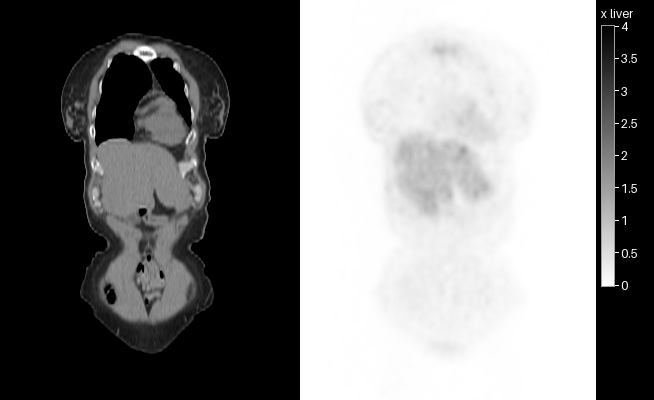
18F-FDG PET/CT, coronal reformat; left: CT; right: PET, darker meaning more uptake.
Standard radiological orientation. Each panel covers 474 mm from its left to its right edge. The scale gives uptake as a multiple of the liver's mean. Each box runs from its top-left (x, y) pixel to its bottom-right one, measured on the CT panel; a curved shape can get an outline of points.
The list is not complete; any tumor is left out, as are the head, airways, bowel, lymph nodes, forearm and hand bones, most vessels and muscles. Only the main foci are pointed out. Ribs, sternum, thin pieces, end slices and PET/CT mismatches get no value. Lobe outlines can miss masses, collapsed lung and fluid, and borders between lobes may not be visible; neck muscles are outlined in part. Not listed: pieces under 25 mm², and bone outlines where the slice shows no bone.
The plane lies in the front part of the trunk.
Structures:
- Gallbladder: (127, 216) to (137, 221)
- Liver: (98, 141) to (190, 215); mean uptake on this slice 0.9 times the whole liver's mean
- Right middle lobe: (96, 97) to (138, 143); mean uptake 0.2 times the liver's
- Left upper lobe: outline (155, 59) (159, 59) (160, 62) (170, 62) (170, 68) (181, 78) (181, 83) (183, 84) (181, 90) (187, 100) (189, 109) (189, 124) (185, 121) (185, 116) (182, 115) (176, 100) (163, 90) (160, 81) (156, 77) (152, 68) (152, 62); mean uptake 0.2 times the liver's
- Right upper lobe: (101, 56) to (151, 99); mean uptake 0.2 times the liver's
- Stomach: (146, 216) to (161, 224)
- Right ventricle: (142, 97) to (182, 143); mean uptake 0.6 times the liver's
- Sternum: (134, 44) to (155, 61)
- Right ribs: (108, 59) to (110, 68) and (100, 81) to (101, 93) and (92, 109) to (95, 115) and (90, 128) to (94, 136) and (92, 159) to (97, 168)
- Left ribs: (175, 66) to (179, 71) and (184, 84) to (187, 96) and (190, 109) to (193, 118) and (187, 131) to (195, 143)